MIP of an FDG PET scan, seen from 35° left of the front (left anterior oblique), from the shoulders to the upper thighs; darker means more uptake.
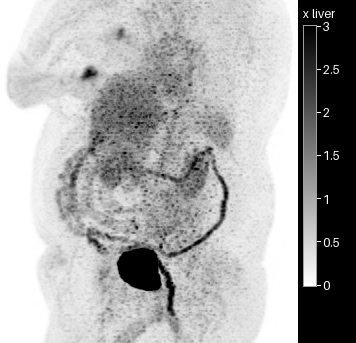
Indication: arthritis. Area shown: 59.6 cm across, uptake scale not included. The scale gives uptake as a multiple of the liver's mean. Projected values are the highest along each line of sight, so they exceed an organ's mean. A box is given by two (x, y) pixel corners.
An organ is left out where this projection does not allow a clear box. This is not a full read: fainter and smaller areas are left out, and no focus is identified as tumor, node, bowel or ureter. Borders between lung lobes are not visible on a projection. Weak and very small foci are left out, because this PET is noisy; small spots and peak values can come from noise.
Liver, (86, 69)-(184, 160), around 1.6 on the scale as projected. Spleen (198, 100)-(233, 151): around 1.1 on the scale as projected. Left kidney, (174, 143)-(212, 201), peak above the display maximum of 3 x liver. Right kidney, (94, 141)-(141, 189), peak above the display maximum of 3 x liver. Bladder (116, 243)-(171, 294): peak above the display maximum of 3 x liver.
A focus of increased uptake lies in or next to an arm or hand, at (81, 66)-(97, 79); peak above the display maximum of 3 x liver. A focus of increased uptake lies in or next to an arm or hand, at (115, 27)-(124, 40); up to 2.1 x liver.
Further increased uptake at (166, 173)-(228, 257), (182, 155)-(198, 181), (86, 235)-(102, 249) and (69, 171)-(77, 187) (highest among them: peak above the display maximum of 3 x liver) lies outside the named organs, though on this projection it may overlap them. There is also increased uptake at (166, 274)-(175, 316) on this projection (peak above the display maximum of 3 x liver).